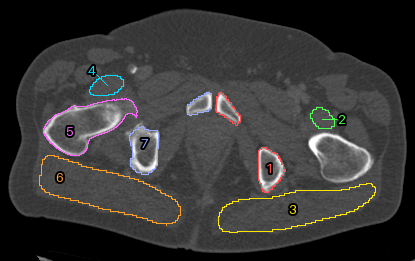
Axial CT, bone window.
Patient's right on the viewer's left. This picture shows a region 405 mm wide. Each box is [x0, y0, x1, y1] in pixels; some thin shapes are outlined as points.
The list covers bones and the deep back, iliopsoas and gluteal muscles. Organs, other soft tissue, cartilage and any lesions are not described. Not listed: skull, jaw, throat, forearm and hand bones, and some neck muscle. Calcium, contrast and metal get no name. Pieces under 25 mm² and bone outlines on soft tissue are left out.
The slice passes through the pelvis.
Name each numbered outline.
1: left hip bone
2: left iliopsoas
3: left gluteus maximus
4: right iliopsoas
5: right femur
6: right gluteus maximus
7: right hip bone
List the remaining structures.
Left femur: [308, 131, 372, 182]